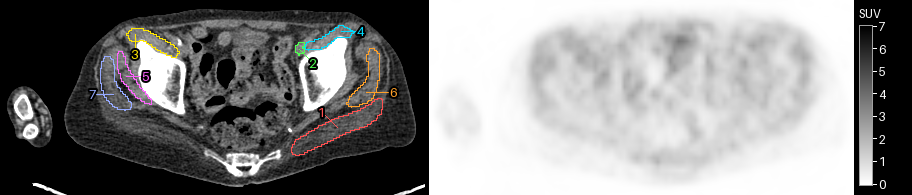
18F-FDG PET/CT, axial slice; CT on the left, PET in inverted gray scale on the right.
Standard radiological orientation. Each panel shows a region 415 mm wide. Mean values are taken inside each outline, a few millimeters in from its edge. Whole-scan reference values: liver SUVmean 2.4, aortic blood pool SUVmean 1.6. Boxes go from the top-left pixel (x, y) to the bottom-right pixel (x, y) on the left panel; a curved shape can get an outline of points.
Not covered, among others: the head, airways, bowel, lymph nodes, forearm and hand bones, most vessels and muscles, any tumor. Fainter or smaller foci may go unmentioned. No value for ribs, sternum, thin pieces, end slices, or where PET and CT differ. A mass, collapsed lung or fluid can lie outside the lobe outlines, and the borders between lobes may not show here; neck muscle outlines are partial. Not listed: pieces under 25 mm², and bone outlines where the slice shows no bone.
The slice passes through the pelvis.
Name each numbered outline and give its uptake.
1: left gluteus maximus, SUVmean 1.2
2: left external iliac or femoral vein
3: right iliopsoas, SUVmean 1.7
4: left iliopsoas, SUVmean 1.7
5: right gluteus minimus, SUVmean 1.3
6: left gluteus medius, SUVmean 1.6
7: right gluteus medius, SUVmean 1.7
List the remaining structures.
Urinary bladder: (235, 31) to (268, 46); peak SUV 3.7 in this picture
Left external iliac or femoral artery: (305, 36) to (313, 43)
Right external iliac or femoral artery: (171, 38) to (180, 44)
Right external iliac or femoral vein: (178, 45) to (188, 55)
Right gluteus maximus: outline (104, 104) (177, 131) (199, 148) (200, 155) (191, 157) (112, 126) (104, 118); SUVmean 1.1
Left gluteus minimus: outline (360, 44) (365, 45) (364, 72) (344, 97) (335, 100) (357, 58) (357, 47); SUVmean 1.2
Left ilium and acetabulum: (300, 38) to (345, 110); SUVmean 1.6
Right ilium and acetabulum: (137, 41) to (185, 114); SUVmean 1.6
Sacrum: outline (206, 150) (223, 159) (229, 153) (257, 155) (264, 159) (272, 151) (279, 150) (280, 155) (263, 161) (254, 174) (249, 172) (250, 164) (241, 164) (237, 167) (239, 175) (234, 175) (224, 163) (206, 155); SUVmean 1.4